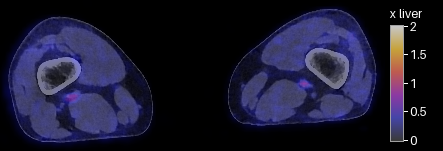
[18F]FDG PET/CT, axial slice; PET fused with CT.
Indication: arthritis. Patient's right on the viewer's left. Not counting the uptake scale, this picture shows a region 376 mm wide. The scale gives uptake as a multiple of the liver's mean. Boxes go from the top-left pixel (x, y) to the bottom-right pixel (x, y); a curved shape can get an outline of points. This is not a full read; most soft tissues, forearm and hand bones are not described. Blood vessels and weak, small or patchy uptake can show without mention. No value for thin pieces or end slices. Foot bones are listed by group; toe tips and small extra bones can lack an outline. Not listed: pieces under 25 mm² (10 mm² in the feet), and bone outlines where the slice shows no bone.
The slice passes through the thighs.
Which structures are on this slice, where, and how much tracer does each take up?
On this slice:
Left femur: (306, 47) to (349, 88); mean uptake 0.1 times the liver's
Right femur: (37, 57) to (81, 94); mean uptake 0.1 times the liver's